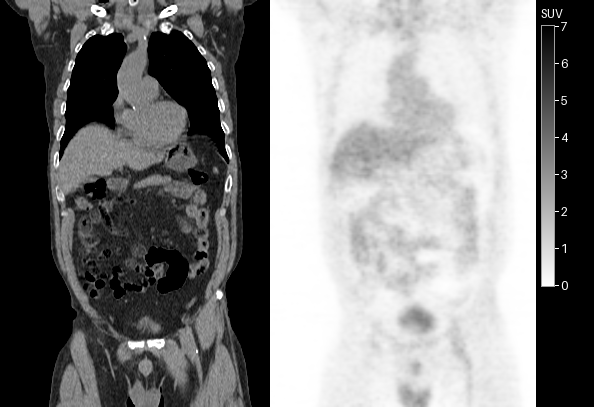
PET/CT with FDG, coronal slice; CT on the left, PET in inverted gray scale on the right.
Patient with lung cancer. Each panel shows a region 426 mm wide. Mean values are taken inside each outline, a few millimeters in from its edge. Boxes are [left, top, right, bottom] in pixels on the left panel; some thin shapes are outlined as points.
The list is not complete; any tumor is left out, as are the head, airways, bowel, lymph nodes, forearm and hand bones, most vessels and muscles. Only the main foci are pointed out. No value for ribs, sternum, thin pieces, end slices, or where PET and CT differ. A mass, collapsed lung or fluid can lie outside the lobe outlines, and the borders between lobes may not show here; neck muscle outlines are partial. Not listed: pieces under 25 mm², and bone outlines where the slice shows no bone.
The plane lies in the middle of the trunk.
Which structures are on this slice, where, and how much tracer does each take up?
| Structure | Location | Uptake |
|---|---|---|
| urinary bladder | [141, 319, 157, 331] | - |
| gallbladder | [84, 174, 96, 181] | - |
| liver | [58, 128, 164, 194] | SUVmean 2.1 |
| left lower lobe | outline 211,111 216,113 218,111 218,121 222,129 222,142 224,143 227,160 221,155 218,144 210,138 208,132 195,132 194,134 189,132 190,126 200,116 | SUVmean 0.3 |
| right lower lobe | [59, 143, 65, 155] | - |
| right middle lobe | [61, 92, 116, 142] | SUVmean 0.4 |
| left upper lobe | [148, 32, 218, 125] | SUVmean 0.4 |
| right upper lobe | [66, 34, 125, 95] | SUVmean 0.3 |
| pancreas | [134, 174, 171, 188] | SUVmean 1.2 |
| spleen | [213, 167, 218, 172] | - |
| stomach | [164, 143, 196, 172] | SUVmean 1.0 |
| myocardium | outline 157,99 173,99 187,111 185,130 175,142 157,142 149,132 145,113 152,110 152,103 | SUVmean 1.7 |
| right atrium | [111, 94, 131, 132] | SUVmean 1.4 |
| left ventricle | [154, 105, 181, 136] and [146, 105, 151, 112] | SUVmean 1.6 |
| right ventricle | [129, 111, 156, 143] | SUVmean 1.9 |
| aorta | [117, 41, 147, 106] | SUVmean 1.8 |
| left external iliac or femoral artery | [185, 323, 196, 352] | - |
| left femoral vein | [179, 330, 189, 350] | - |
| portal and splenic vein | [118, 165, 121, 170] | - |
| pulmonary artery | [142, 75, 158, 97] | SUVmean 1.7 |
| left iliopsoas | [196, 298, 217, 348] | SUVmean 0.7 |
| left pubic bone near the pubic tubercle | [148, 339, 163, 348] | - |
| left ilium | [216, 289, 222, 299] | - |
| right pubic bone near the pubic tubercle | [128, 341, 142, 348] | - |
| left clavicle | [160, 6, 176, 18] | SUVmean 0.8 |
| right clavicle | [91, 6, 105, 16] | SUVmean 0.6 |
| right ribs | [101, 24, 112, 35] and [85, 30, 94, 38] and [75, 43, 81, 52] and [68, 62, 73, 70] and [64, 81, 69, 91] and [61, 103, 65, 113] and [56, 126, 63, 140] and [54, 152, 57, 166] and [56, 186, 63, 198] | - |
| left ribs | [162, 23, 171, 33] and [184, 30, 192, 38] and [197, 47, 205, 53] and [207, 62, 213, 70] and [211, 79, 217, 89] and [218, 99, 224, 112] and [221, 122, 228, 132] and [225, 144, 230, 157] and [225, 174, 231, 190] | - |